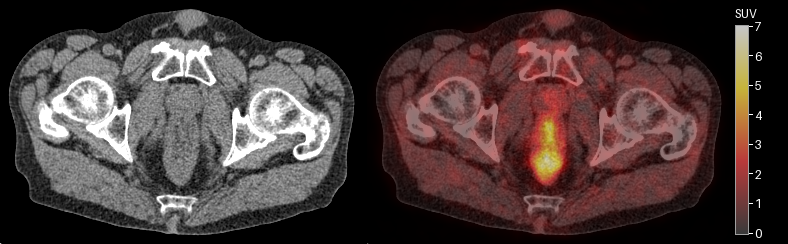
[18F]FDG PET/CT, axial slice; left: CT; right: fused PET/CT.
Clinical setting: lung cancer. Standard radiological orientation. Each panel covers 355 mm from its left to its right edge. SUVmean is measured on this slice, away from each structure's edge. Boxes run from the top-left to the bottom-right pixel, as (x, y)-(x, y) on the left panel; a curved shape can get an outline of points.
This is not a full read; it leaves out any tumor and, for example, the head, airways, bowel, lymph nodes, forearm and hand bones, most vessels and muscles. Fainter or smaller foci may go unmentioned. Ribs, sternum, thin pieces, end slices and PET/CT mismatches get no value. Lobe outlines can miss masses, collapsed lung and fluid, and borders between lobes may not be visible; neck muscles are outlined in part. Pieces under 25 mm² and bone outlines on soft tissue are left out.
The slice passes through the pelvis.
[{"structure": "left femoral artery", "location": "(255, 55)-(265, 64)"}, {"structure": "right femoral artery", "location": "(103, 44)-(112, 54)"}, {"structure": "left gluteus maximus", "location": "(195, 161)-(326, 220)", "uptake": "SUVmean 0.9"}, {"structure": "right gluteus maximus", "location": "(35, 142)-(151, 218)", "uptake": "SUVmean 0.8"}, {"structure": "left iliopsoas", "location": "(256, 62)-(308, 100)", "uptake": "SUVmean 0.9"}, {"structure": "right iliopsoas", "location": "(72, 50)-(109, 71)", "uptake": "SUVmean 0.9"}, {"structure": "left hip bone around the acetabulum", "location": "(223, 109)-(274, 164)", "uptake": "SUVmean 1.0"}, {"structure": "left pubic bone", "location": "(186, 45)-(214, 84)", "uptake": "SUVmean 1.5"}, {"structure": "right hip bone around the acetabulum", "location": "(87, 104)-(131, 160)", "uptake": "SUVmean 0.9"}, {"structure": "right pubic bone", "location": "(152, 42)-(183, 80)", "uptake": "SUVmean 1.3"}, {"structure": "coccyx or lowest sacrum", "location": "(158, 195)-(194, 211)"}, {"structure": "left femur", "location": "(249, 87)-(329, 159)", "uptake": "SUVmean 0.7"}, {"structure": "right femur", "location": "(37, 76)-(113, 138)", "uptake": "SUVmean 0.7"}]
There is increased uptake at (168, 121)-(193, 175) (peak SUV 6.6 in this picture).